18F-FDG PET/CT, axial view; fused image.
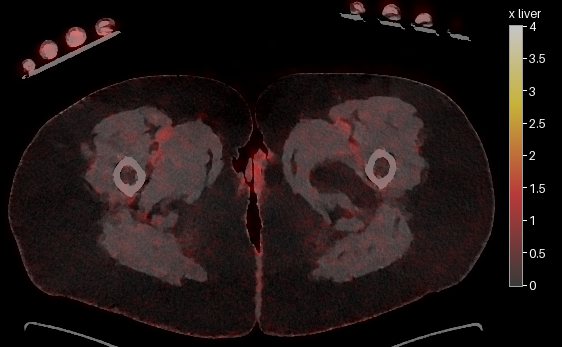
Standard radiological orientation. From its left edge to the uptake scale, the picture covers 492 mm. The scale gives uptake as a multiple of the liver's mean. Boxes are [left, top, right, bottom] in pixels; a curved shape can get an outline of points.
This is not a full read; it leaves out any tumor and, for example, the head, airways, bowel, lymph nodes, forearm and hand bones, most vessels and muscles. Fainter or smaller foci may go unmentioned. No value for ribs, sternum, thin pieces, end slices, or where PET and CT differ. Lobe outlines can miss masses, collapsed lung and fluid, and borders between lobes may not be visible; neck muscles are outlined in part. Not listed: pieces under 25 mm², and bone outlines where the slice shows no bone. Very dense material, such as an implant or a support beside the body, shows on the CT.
Level of the upper thighs, below the pelvic bones.
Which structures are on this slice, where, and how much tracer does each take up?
Left gluteus maximus, [322, 203, 404, 277], mean uptake 0.2 times the liver's. The right gluteus maximus is at [105, 213, 195, 275], mean uptake 0.2 times the liver's. Left femur, [366, 148, 396, 188], mean uptake 0.3 times the liver's. The right femur is at [114, 155, 145, 196], mean uptake 0.3 times the liver's.